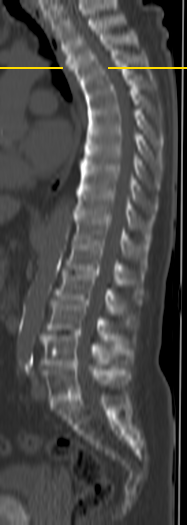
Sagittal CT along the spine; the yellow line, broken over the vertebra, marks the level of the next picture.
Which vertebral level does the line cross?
The slice is at T4.
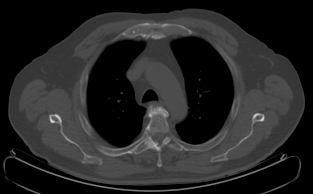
Axial CT, bone window.
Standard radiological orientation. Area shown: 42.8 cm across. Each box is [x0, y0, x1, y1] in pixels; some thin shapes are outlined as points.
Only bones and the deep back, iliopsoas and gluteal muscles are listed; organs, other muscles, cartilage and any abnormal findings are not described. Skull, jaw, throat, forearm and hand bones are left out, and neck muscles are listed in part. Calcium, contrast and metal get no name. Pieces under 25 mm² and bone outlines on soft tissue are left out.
| Structure | Location |
|---|---|
| part of T3 | [159, 108, 164, 111] |
| T4 vertebra | [147, 110, 168, 133] and [155, 147, 161, 166] |
| part of T5 | [134, 137, 159, 153] and [169, 144, 181, 150] and [163, 137, 169, 144] |
| left 3rd rib | [217, 47, 236, 74] |
| left 4th rib | [231, 99, 238, 117] |
| left 5th rib | outline 223,131 226,132 217,144 202,151 184,149 181,144 176,143 173,139 179,140 188,147 189,145 200,145 208,142 |
| right 3rd rib | [80, 67, 87, 104] |
| right 4th rib | [80, 116, 91, 134] |
| right 5th rib | outline 143,134 144,140 131,153 108,155 101,151 102,147 109,149 127,147 136,142 |
| sternum | [144, 23, 166, 38] |
| left scapula | outline 255,113 262,114 264,118 262,121 256,121 253,124 251,133 228,152 226,159 211,160 213,156 222,154 236,145 250,132 252,116 |
| right scapula | outline 52,114 60,116 62,131 70,140 76,143 86,154 100,157 101,162 82,162 83,154 81,150 64,137 58,123 50,121 49,116 |
| left deep back muscles | [163, 148, 183, 163] |
| right deep back muscles | [133, 150, 155, 165] |